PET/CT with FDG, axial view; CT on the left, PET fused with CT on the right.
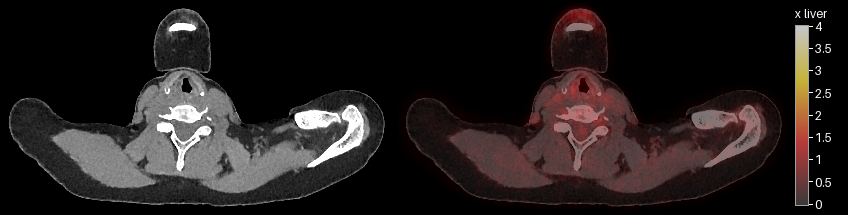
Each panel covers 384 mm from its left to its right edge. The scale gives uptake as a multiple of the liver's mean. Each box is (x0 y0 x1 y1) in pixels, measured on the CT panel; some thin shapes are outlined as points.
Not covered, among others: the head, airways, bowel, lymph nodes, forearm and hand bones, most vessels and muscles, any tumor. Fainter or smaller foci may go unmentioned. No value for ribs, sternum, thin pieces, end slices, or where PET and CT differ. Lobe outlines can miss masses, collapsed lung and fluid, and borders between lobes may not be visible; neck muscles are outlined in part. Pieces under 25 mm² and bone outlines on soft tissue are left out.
Level of the lower cervical spine.
On this slice:
Left deep back muscles (part): (186 146 214 175); mean uptake 0.4 times the liver's
Right deep back muscles (part): (149 142 173 169); mean uptake 0.3 times the liver's
Left clavicle: (290 110 330 127); mean uptake 0.2 times the liver's
Left scapula: outline 350,105 356,107 362,116 359,143 349,151 302,169 331,145 347,137 350,130 342,115; mean uptake 0.3 times the liver's
Cervical vertebrae (parts of two levels): (167 105 209 123) and outline 159,122 169,124 182,144 189,141 201,127 212,128 212,132 206,140 191,147 183,161 178,161 178,153 165,137 167,133 158,131 156,127; mean uptake 0.7 times the liver's